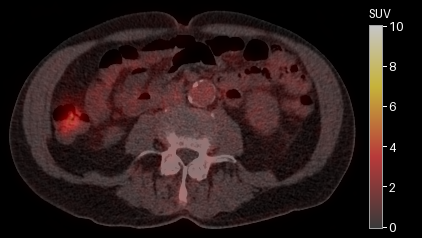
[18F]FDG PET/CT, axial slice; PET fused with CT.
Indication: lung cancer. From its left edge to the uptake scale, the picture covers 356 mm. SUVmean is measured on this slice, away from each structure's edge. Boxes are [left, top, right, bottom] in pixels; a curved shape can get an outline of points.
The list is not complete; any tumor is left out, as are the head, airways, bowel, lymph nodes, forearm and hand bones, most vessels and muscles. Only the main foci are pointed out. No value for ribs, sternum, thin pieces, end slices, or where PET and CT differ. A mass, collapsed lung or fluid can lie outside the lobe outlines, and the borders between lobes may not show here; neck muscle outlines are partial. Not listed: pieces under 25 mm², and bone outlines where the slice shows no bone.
Abdominal level.
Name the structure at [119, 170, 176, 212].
Right deep back muscles, SUVmean about 0.6.
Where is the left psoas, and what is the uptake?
At [217, 113, 241, 154]; SUVmean about 0.7.
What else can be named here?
Left kidney: [247, 95, 278, 131]
Left deep back muscles: [190, 169, 249, 215]; SUVmean about 0.6
Right kidney: [104, 127, 121, 145]
Right psoas: [125, 113, 156, 152]; SUVmean about 0.6
Vertebrae (parts of two levels): outline 168,133 185,138 206,138 210,144 206,149 208,156 229,155 235,162 211,163 206,177 200,179 200,167 191,163 199,157 199,152 186,146 176,148 175,154 187,166 184,176 186,200 182,200 179,197 184,175 181,163 170,163 162,172 162,155 158,152 137,157 147,150 167,150 171,145 167,140 and [165, 163, 179, 174] and [188, 166, 199, 179]; SUVmean about 1.0
Inferior vena cava: [164, 92, 184, 103]
Aorta: [188, 79, 215, 106]; SUVmean about 1.7